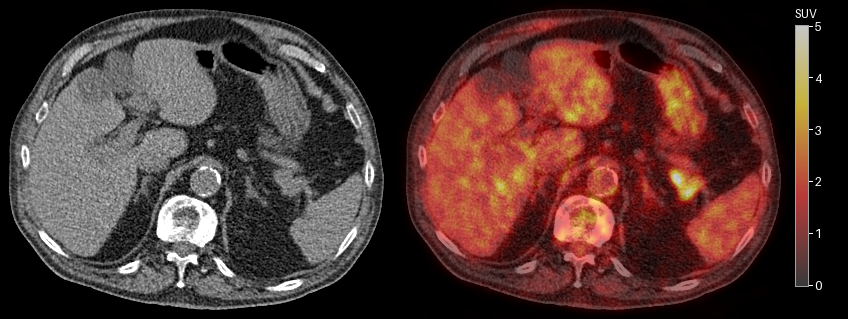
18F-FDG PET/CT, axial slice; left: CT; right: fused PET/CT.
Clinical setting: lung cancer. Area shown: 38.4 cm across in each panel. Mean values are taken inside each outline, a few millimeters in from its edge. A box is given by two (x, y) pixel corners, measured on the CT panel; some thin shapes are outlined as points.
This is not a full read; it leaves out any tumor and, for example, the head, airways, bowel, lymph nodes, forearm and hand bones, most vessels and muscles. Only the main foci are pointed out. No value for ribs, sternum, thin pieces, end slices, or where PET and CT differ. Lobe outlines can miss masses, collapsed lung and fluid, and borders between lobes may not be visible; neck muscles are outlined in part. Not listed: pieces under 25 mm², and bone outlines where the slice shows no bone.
Abdomen.
| Structure | Location | Uptake |
|---|---|---|
| left adrenal | (244, 176)-(263, 203) | - |
| right adrenal | (133, 174)-(151, 203) | - |
| liver | (29, 39)-(217, 256) | mean SUV 2.0 |
| pancreas | (283, 159)-(309, 190) and (259, 133)-(278, 150) | - |
| spleen | (289, 174)-(362, 263) | mean SUV 2.0 |
| stomach with its contents | outline (229, 37) (248, 40) (270, 59) (280, 62) (295, 80) (309, 111) (308, 130) (295, 146) (273, 124) (263, 88) (254, 76) (239, 72) (223, 61) (218, 61) (214, 69) (209, 70) (199, 63) (196, 51) (201, 45) (208, 47) | mean SUV 1.9 |
| aorta | (190, 167)-(220, 196) | mean SUV 1.9 |
| IVC | (138, 150)-(169, 170) | mean SUV 1.9 |
| portal or splenic vein | outline (136, 119) (143, 119) (143, 123) (135, 131) (131, 144) (115, 152) (96, 150) (99, 145) (117, 140) (121, 128) and (275, 171)-(295, 195) and (127, 93)-(154, 113) and (266, 154)-(289, 166) | mean SUV 1.6 away from the foci |
| left paraspinal muscles | (187, 268)-(243, 296) | mean SUV 0.9 |
| right paraspinal muscles | (118, 264)-(174, 289) | mean SUV 0.9 |
| vertebra | (158, 196)-(213, 247) and outline (169, 253) (175, 253) (179, 257) (195, 254) (197, 263) (187, 261) (183, 268) (183, 279) (181, 279) (179, 265) (174, 260) (167, 260) | mean SUV 2.3 |
| right ribs | (36, 104)-(46, 121) and (22, 147)-(28, 167) and (39, 233)-(68, 256) and (119, 261)-(138, 272) | - |
| left ribs | (347, 105)-(360, 127) and (366, 164)-(372, 186) and (335, 228)-(355, 256) and (215, 259)-(232, 276) and (267, 281)-(300, 290) | - |
A focus of increased uptake lies in the portal or splenic vein, at (275, 173)-(284, 185); peak above the display maximum of SUV 5. There is a focus of increased uptake in the portal or splenic vein (SUV up to 4.8 here), at (287, 188)-(295, 197).